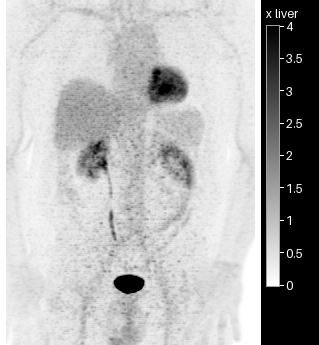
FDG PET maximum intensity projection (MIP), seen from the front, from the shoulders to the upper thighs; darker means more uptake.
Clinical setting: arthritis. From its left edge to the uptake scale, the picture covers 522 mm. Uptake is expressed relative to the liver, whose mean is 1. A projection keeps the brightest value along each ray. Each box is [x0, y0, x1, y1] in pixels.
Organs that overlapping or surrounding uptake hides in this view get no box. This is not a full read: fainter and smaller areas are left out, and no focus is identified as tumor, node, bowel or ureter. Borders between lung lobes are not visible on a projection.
Visible uptake, head to foot:
- Heart: [109, 56, 188, 107]; peak over 4 x liver, where the scale ends
- Liver: [52, 77, 156, 157]; projected value about 1.4 x the liver's mean
- Spleen: [151, 104, 204, 152]; projected value about 0.9 x the liver's mean
- Right kidney: [72, 137, 111, 190]; peak over 4 x liver, where the scale ends
- Left kidney: [154, 138, 196, 196]; peak uptake 3.3 times the liver's mean
- Urinary bladder: [111, 273, 145, 295]; peak over 4 x liver, where the scale ends
Further areas of uptake project over the abdomen or pelvis at [108, 210, 116, 240]; peak uptake 3.0 times the liver's mean.